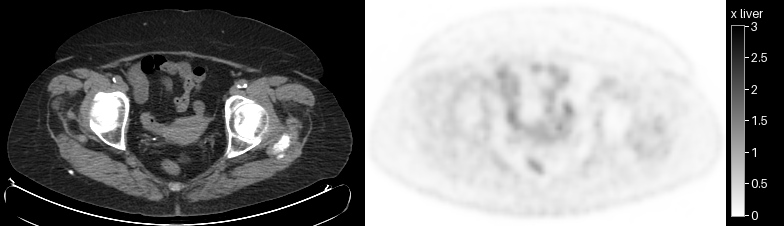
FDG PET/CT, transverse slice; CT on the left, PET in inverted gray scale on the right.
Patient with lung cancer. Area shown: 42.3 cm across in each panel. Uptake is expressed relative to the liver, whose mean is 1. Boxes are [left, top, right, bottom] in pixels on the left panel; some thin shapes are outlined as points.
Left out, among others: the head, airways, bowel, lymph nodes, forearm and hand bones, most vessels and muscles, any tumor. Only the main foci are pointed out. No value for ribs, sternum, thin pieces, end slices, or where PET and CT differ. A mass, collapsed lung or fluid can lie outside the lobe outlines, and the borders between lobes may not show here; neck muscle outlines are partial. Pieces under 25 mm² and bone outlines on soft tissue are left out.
Pelvic level.
[{"structure": "left external iliac or femoral artery", "location": "[236, 80, 247, 87]"}, {"structure": "right external iliac or femoral artery", "location": "[113, 76, 121, 83]"}, {"structure": "left external iliac or femoral vein", "location": "[229, 86, 237, 94]"}, {"structure": "right external iliac or femoral vein", "location": "[118, 81, 127, 91]"}, {"structure": "left gluteus maximus", "location": "[190, 156, 292, 200]", "uptake": "mean uptake 0.2 times the liver's"}, {"structure": "right gluteus maximus", "location": "[60, 140, 159, 199]", "uptake": "mean uptake 0.3 times the liver's"}, {"structure": "right gluteus medius", "location": "outline 55,99 58,99 60,103 59,114 61,118 74,129 77,134 76,138 70,139 61,131 53,104"}, {"structure": "right gluteus minimus", "location": "outline 72,87 75,89 76,111 84,119 93,136 86,135 68,114 67,97"}, {"structure": "left iliopsoas", "location": "[241, 79, 270, 98]", "uptake": "mean uptake 0.4 times the liver's"}, {"structure": "right iliopsoas", "location": "[85, 72, 118, 92]", "uptake": "mean uptake 0.5 times the liver's"}, {"structure": "left hip bone around the acetabulum", "location": "[225, 96, 259, 157]", "uptake": "mean uptake 0.3 times the liver's"}, {"structure": "right ilium and acetabulum", "location": "[91, 92, 128, 149]", "uptake": "mean uptake 0.4 times the liver's"}, {"structure": "left femur", "location": "[234, 103, 269, 140] and [274, 135, 289, 152]", "uptake": "mean uptake 0.1 times the liver's"}, {"structure": "right femur", "location": "[91, 101, 117, 125]", "uptake": "mean uptake 0.2 times the liver's"}]